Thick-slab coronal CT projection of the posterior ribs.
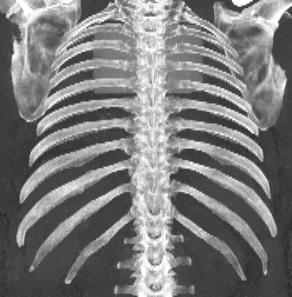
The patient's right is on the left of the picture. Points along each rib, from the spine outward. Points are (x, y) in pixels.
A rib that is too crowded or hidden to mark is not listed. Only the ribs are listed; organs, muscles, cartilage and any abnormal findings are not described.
Right rib 1: (120, 6)
Right rib 2: (120, 17) (79, 26)
Right rib 3: (121, 29) (100, 28) (79, 36)
Right rib 4: (121, 45) (100, 44) (79, 48)
Right rib 5: (121, 64) (100, 62) (80, 67)
Right rib 6: (121, 82) (101, 82) (80, 87)
Right rib 7: (122, 103) (101, 103) (80, 107)
Right rib 8: (121, 123) (101, 123) (80, 130)
Right rib 9: (121, 143) (101, 148) (80, 156)
Right rib 10: (122, 165) (101, 172) (81, 184)
Right rib 11: (122, 189) (102, 201) (82, 215)
Right rib 12: (123, 221) (103, 239) (83, 256)
Left rib 1: (179, 9)
Left rib 2: (179, 19)
Left rib 3: (179, 31) (200, 34) (221, 44)
Left rib 4: (179, 47) (200, 50) (221, 57)
Left rib 5: (180, 65) (200, 67) (221, 74)
Left rib 6: (180, 84) (201, 87) (222, 92)
Left rib 7: (180, 103) (201, 105) (221, 111)
Left rib 8: (180, 123) (201, 125) (221, 131)
Left rib 9: (180, 143) (201, 146) (222, 155)
Left rib 10: (180, 163) (201, 169) (222, 180)
Left rib 11: (181, 187) (202, 197) (223, 212)
Left rib 12: (182, 219) (203, 235) (224, 249)